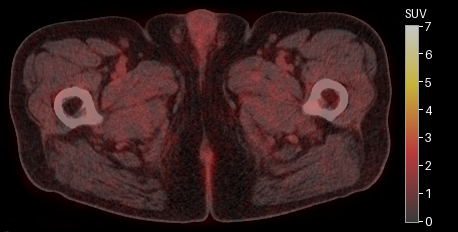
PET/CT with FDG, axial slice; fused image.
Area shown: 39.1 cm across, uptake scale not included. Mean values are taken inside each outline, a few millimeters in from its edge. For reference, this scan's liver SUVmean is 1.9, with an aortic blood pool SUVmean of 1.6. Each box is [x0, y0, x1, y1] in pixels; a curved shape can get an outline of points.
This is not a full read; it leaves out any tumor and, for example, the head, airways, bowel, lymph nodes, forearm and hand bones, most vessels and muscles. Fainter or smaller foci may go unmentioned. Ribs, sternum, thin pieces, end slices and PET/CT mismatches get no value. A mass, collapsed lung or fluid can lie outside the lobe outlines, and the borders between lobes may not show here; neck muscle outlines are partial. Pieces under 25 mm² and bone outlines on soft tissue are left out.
Upper thighs.
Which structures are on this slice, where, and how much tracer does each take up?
Structures:
- Left gluteus maximus: [256, 135, 358, 202]; SUVmean 0.5
- Right gluteus maximus: [48, 143, 161, 206]; SUVmean 0.5
- Left femur: [302, 78, 347, 120]; SUVmean 0.9
- Right femur: [54, 86, 102, 127]; SUVmean 0.7